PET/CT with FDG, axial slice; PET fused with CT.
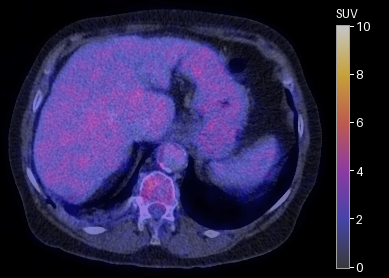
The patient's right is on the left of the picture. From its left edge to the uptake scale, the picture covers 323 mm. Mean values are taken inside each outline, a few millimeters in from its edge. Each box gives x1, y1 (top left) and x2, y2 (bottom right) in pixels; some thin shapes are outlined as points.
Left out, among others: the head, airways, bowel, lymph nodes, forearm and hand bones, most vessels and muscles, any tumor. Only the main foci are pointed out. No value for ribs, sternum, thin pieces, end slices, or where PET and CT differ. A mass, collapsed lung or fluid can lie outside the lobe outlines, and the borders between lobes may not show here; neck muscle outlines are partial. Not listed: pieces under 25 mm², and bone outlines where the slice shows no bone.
Level of the lung bases and upper abdomen.
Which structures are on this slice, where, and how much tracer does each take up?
| Structure | Location | Uptake |
|---|---|---|
| liver | x1=34 y1=35 x2=213 y2=200 | SUVmean 2.8 |
| left lower lobe | outline 295,149 296,165 290,185 250,222 234,228 214,228 198,222 186,211 181,200 181,186 189,167 194,179 202,186 190,187 197,197 247,206 267,197 277,188 | SUVmean 0.4 |
| right lower lobe | x1=112 y1=173 x2=136 y2=202 and x1=66 y1=206 x2=76 y2=211 | - |
| spleen | x1=209 y1=135 x2=277 y2=188 | SUVmean 2.3 |
| stomach | x1=180 y1=52 x2=248 y2=157 | SUVmean 2.9 |
| aorta | x1=161 y1=143 x2=187 y2=169 | SUVmean 2.5 |
| inferior vena cava | x1=131 y1=117 x2=151 y2=140 | SUVmean 2.3 |
| portal and splenic vein | x1=138 y1=67 x2=145 y2=77 | - |
| left deep back muscles | x1=163 y1=224 x2=222 y2=254 | SUVmean 0.9 |
| right deep back muscles | x1=94 y1=223 x2=148 y2=249 | SUVmean 1.0 |
| vertebrae (parts of two levels) | x1=137 y1=172 x2=177 y2=229 and x1=151 y1=230 x2=159 y2=243 | SUVmean 3.4 |
| right ribs | x1=34 y1=90 x2=40 y2=109 and x1=26 y1=167 x2=39 y2=189 and x1=129 y1=197 x2=135 y2=206 and x1=83 y1=227 x2=102 y2=233 | - |
| left ribs | x1=285 y1=80 x2=291 y2=88 and x1=298 y1=115 x2=302 y2=134 and x1=269 y1=189 x2=290 y2=211 and x1=206 y1=230 x2=219 y2=236 | - |